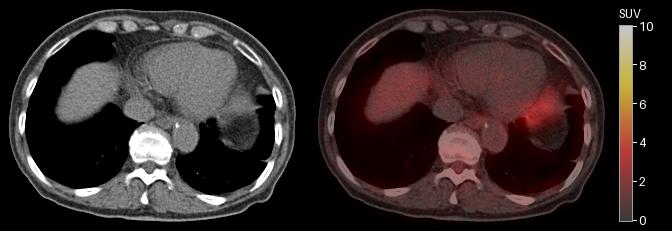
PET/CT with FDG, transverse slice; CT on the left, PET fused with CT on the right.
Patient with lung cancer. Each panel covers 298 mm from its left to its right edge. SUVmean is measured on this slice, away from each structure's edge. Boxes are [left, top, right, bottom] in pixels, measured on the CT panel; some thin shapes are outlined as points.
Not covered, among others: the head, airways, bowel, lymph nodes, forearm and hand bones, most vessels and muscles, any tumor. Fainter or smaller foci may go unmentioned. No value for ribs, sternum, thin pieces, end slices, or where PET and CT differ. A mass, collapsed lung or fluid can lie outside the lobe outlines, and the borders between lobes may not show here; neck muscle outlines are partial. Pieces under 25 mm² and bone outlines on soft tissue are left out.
Level of the lung bases and upper abdomen.
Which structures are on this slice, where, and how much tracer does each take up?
| Structure | Location | Uptake |
|---|---|---|
| liver | [56, 62, 119, 123] | SUVmean 1.8 |
| left lower lobe | [176, 101, 274, 194] | SUVmean 0.7, well below the liver |
| right lower lobe | [26, 67, 137, 187] | SUVmean 0.5, well below the liver |
| right middle lobe | [43, 31, 112, 70] | SUVmean 0.3, well below the liver |
| stomach | [221, 93, 248, 124] | - |
| myocardium | [180, 53, 235, 115] | SUVmean 1.1, below the liver |
| left ventricle | [216, 65, 225, 74] | - |
| right ventricle | [147, 44, 217, 92] | SUVmean 1.0, below the liver |
| aorta | [172, 119, 199, 152] | SUVmean 1.2, below the liver |
| inferior vena cava | [124, 98, 154, 120] | SUVmean 0.9, below the liver |
| left deep back muscles | [150, 182, 199, 211] | SUVmean 0.8 |
| right deep back muscles | [98, 181, 142, 206] | SUVmean 0.7 |
| vertebrae (parts of two levels) | [130, 133, 171, 163] and [127, 170, 171, 187] and [141, 193, 146, 203] | - |
| right ribs | [49, 38, 68, 55] and [27, 78, 37, 95] and [19, 111, 25, 134] and [27, 155, 45, 181] and [75, 188, 99, 195] | - |
| left ribs | [236, 42, 260, 63] and [272, 85, 282, 106] and [275, 124, 280, 143] and [252, 161, 272, 189] and [198, 196, 225, 203] | - |